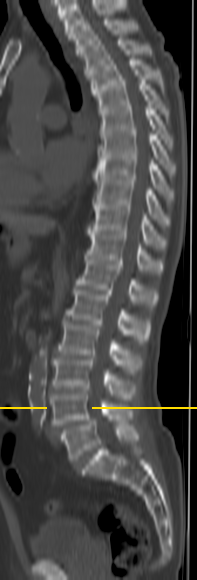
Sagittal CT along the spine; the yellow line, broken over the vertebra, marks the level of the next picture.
The line crosses the L4 vertebral body.
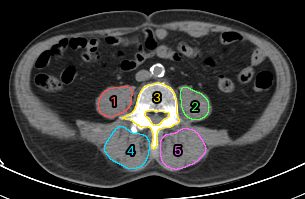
Axial CT, soft-tissue window.
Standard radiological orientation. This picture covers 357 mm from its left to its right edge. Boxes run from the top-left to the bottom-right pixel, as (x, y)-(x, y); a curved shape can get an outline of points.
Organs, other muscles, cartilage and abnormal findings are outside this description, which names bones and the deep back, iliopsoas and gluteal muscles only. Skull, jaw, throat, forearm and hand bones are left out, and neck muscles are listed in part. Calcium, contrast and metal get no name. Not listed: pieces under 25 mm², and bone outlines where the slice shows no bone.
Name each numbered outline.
1: right psoas
2: left psoas
3: L4 vertebra
4: right deep back muscles
5: left deep back muscles